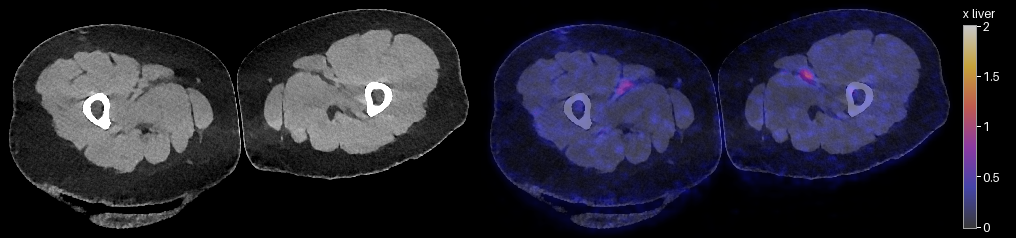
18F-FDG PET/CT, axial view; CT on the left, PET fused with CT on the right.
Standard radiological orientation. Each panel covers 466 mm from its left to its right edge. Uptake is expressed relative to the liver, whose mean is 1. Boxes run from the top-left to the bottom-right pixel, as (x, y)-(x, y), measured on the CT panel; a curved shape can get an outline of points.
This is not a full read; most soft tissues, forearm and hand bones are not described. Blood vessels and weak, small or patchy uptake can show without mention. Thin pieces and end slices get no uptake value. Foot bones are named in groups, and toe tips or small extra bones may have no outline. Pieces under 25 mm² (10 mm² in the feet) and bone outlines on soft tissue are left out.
Thighs.
Outlined structures:
Left femur: (365, 80)-(393, 116); mean uptake 0.3 times the liver's
Right femur: (82, 92)-(110, 128); mean uptake 0.3 times the liver's